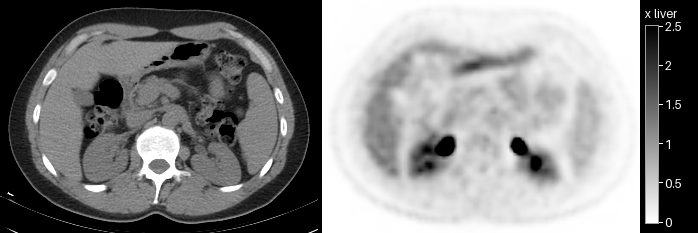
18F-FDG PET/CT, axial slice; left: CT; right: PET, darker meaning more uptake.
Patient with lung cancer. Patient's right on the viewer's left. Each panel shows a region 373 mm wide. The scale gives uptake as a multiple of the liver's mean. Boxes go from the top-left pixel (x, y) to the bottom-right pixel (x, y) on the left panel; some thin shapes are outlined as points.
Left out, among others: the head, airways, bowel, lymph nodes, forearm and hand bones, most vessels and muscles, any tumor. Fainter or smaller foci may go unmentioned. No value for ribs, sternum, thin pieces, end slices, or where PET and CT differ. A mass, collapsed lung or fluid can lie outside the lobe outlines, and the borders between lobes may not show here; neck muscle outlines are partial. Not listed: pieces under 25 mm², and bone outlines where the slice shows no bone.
The slice passes through the abdomen.
[{"structure": "gallbladder", "location": "(73, 88) to (93, 105)", "uptake": "about 0.4 x liver"}, {"structure": "left kidney", "location": "(191, 143) to (240, 183)", "uptake": "about 1.4 x liver"}, {"structure": "right kidney", "location": "(83, 133) to (126, 181)", "uptake": "about 1.7 x liver"}, {"structure": "liver", "location": "outline (118, 40) (176, 43) (170, 50) (134, 73) (125, 76) (100, 73) (93, 87) (72, 89) (72, 97) (80, 108) (82, 121) (79, 149) (81, 178) (73, 180) (54, 166) (42, 146) (42, 104) (60, 68) (77, 49) (92, 42) (109, 44)", "uptake": "here 0.9 times the whole liver's mean"}, {"structure": "pancreas", "location": "(136, 75) to (175, 105)", "uptake": "about 0.6 x liver"}, {"structure": "spleen", "location": "(240, 72) to (277, 172)", "uptake": "about 0.6 x liver"}, {"structure": "stomach with its contents", "location": "outline (196, 40) (207, 43) (209, 47) (209, 53) (202, 61) (160, 67) (135, 80) (126, 78) (170, 51) (177, 43)", "uptake": "about 0.9 x liver"}, {"structure": "aorta", "location": "(162, 111) to (179, 126)", "uptake": "about 0.8 x liver"}, {"structure": "IVC", "location": "(126, 109) to (150, 126)", "uptake": "about 0.7 x liver"}, {"structure": "portal or splenic vein", "location": "(151, 92) to (159, 99)"}, {"structure": "left paraspinal muscles", "location": "(162, 179) to (224, 212)", "uptake": "about 0.3 x liver"}, {"structure": "right paraspinal muscles", "location": "(84, 182) to (152, 210)", "uptake": "about 0.3 x liver"}, {"structure": "left psoas muscle", "location": "(181, 148) to (186, 160)"}, {"structure": "right psoas muscle", "location": "(131, 150) to (138, 165)"}, {"structure": "vertebra", "location": "(137, 127) to (187, 202)", "uptake": "about 0.6 x liver"}, {"structure": "right ribs", "location": "(43, 70) to (55, 84) and (34, 106) to (39, 122) and (43, 157) to (55, 175) and (85, 185) to (105, 191)"}, {"structure": "left ribs", "location": "(275, 89) to (282, 103) and (281, 119) to (286, 135) and (260, 160) to (271, 175) and (221, 185) to (240, 191)"}]
On PET there is increased uptake at (189, 138) to (206, 155) and (208, 155) to (219, 171), in or next to the left kidney (highest among them: peak above the display maximum of 2.5 x liver). Increased uptake in or close to the right kidney lies at (99, 136) to (132, 156) and (102, 161) to (111, 169); brightest of these: peak above the display maximum of 2.5 x liver.